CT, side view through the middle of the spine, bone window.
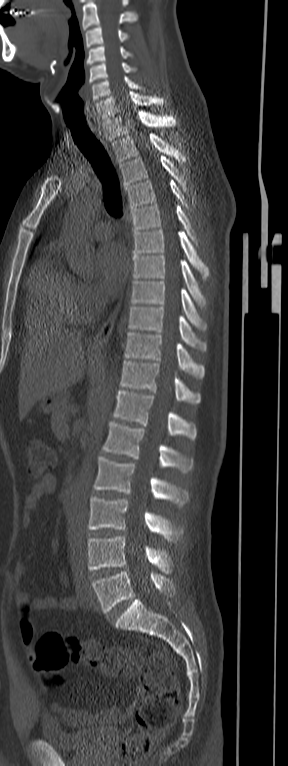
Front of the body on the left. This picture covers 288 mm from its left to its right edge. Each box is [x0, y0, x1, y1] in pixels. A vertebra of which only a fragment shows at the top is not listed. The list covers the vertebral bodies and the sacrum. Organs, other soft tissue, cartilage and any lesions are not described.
[{"structure": "C2", "location": "[82, 2, 100, 29] (body and dens)"}, {"structure": "C3", "location": "[85, 28, 102, 44]"}, {"structure": "C4", "location": "[89, 47, 103, 60]"}, {"structure": "C5", "location": "[90, 66, 105, 78]"}, {"structure": "C6", "location": "[93, 82, 109, 97]"}, {"structure": "C7", "location": "[97, 99, 116, 115]"}, {"structure": "T1", "location": "[103, 119, 124, 137]"}, {"structure": "T2", "location": "[112, 137, 137, 158]"}, {"structure": "T3", "location": "[121, 159, 145, 184]"}, {"structure": "T4", "location": "[128, 183, 153, 205]"}, {"structure": "T5", "location": "[132, 206, 159, 229]"}, {"structure": "T6", "location": "[134, 232, 163, 252]"}, {"structure": "T7", "location": "[134, 255, 164, 278]"}, {"structure": "T8", "location": "[132, 281, 164, 304]"}, {"structure": "T9", "location": "[129, 307, 163, 329]"}, {"structure": "T10", "location": "[125, 333, 161, 360]"}, {"structure": "T11", "location": "[121, 361, 158, 388]"}, {"structure": "T12", "location": "[114, 392, 152, 423]"}, {"structure": "L1", "location": "[103, 424, 143, 456]"}, {"structure": "L2", "location": "[95, 459, 133, 491]"}, {"structure": "L3", "location": "[89, 498, 127, 528]"}, {"structure": "L4", "location": "[89, 536, 125, 568]"}, {"structure": "L5", "location": "[94, 572, 133, 609]"}, {"structure": "sacrum and coccyx", "location": "[115, 597, 202, 756]"}]